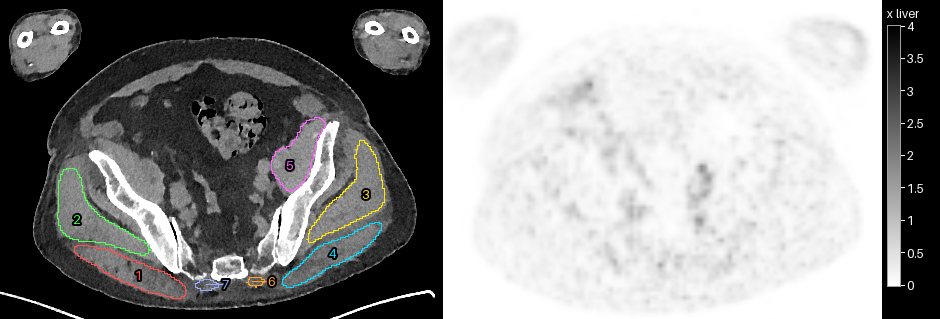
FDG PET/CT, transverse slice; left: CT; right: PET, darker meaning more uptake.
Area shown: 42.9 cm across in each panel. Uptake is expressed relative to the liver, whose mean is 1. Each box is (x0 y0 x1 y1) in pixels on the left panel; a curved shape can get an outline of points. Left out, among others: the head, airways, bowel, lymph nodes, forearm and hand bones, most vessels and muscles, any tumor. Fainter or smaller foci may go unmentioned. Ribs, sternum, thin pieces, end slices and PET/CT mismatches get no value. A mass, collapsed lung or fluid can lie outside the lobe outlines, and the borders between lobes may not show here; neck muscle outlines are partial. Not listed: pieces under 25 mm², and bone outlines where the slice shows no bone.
Pelvic level.
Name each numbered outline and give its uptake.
1: right gluteus maximus, mean uptake 0.2 times the liver's
2: right gluteus medius, mean uptake 0.2 times the liver's
3: left gluteus medius, mean uptake 0.2 times the liver's
4: left gluteus maximus, mean uptake 0.2 times the liver's
5: left iliopsoas, mean uptake 0.2 times the liver's
6: left deep back muscles
7: right deep back muscles
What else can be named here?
Left iliac artery: (259 159 268 171)
Right iliac artery: (171 183 182 193)
Left iliac vein: (255 171 270 191)
Right iliac vein: (171 189 188 205); mean uptake 0.5 times the liver's
Left gluteus minimus: outline 340,131 351,132 358,139 350,178 336,195 319,205 317,200 336,178 336,137; mean uptake 0.3 times the liver's
Right gluteus minimus: outline 82,159 96,169 105,195 133,220 136,225 133,228 112,218 92,201 77,170 77,162; mean uptake 0.2 times the liver's
Right iliopsoas: (100 142 162 201); mean uptake 0.2 times the liver's
Left ilium: outline 332,120 339,122 331,151 335,176 310,206 304,236 295,256 288,264 280,265 277,262 277,240 283,205 308,179 316,161 320,134; mean uptake 0.3 times the liver's
Right ilium: outline 92,149 113,160 128,185 164,212 178,251 178,268 174,272 152,252 139,223 106,195 105,176 88,156; mean uptake 0.4 times the liver's
Sacrum: (251 212 279 273) and (211 256 247 279) and outline 172,222 178,225 182,238 193,251 194,267 200,273 205,273 202,278 192,279 180,270 179,243; mean uptake 0.4 times the liver's